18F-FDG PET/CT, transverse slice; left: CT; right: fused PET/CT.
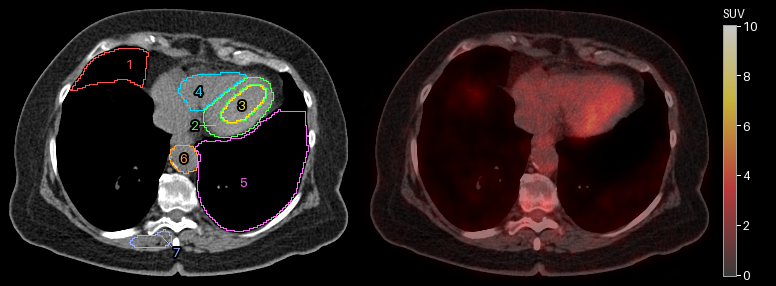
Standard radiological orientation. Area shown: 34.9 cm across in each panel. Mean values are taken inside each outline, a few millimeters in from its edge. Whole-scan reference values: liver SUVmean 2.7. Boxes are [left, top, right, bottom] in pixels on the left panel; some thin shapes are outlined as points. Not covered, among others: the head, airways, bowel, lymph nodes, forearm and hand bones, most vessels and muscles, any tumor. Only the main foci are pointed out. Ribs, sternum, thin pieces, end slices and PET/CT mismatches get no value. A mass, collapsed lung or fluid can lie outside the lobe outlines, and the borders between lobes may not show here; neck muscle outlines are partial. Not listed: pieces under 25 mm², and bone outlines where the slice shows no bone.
The slice passes through the chest.
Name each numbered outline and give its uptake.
1: right middle lobe, SUVmean 0.5, well below the liver
2: myocardium, SUVmean 2.2, below the liver
3: left ventricle, SUVmean 3.5, above the liver
4: right ventricle, SUVmean 2.0, below the liver
5: left lower lobe, SUVmean 0.4, well below the liver
6: aorta, SUVmean 1.8, below the liver
7: right deep back muscles, SUVmean 1.0
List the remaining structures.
Right lower lobe: [57, 80, 169, 230]; SUVmean 0.7, well below the liver
Left upper lobe: [280, 74, 305, 110]
Right atrium: [154, 81, 191, 125]; SUVmean 2.0, below the liver
Inferior vena cava: [152, 108, 180, 131]
Left deep back muscles: [181, 231, 228, 250]; SUVmean 0.8
Vertebrae (parts of three levels): [161, 174, 185, 179] and [158, 189, 196, 211] and [147, 217, 200, 234] and [174, 237, 179, 248]
Right ribs: [89, 43, 107, 59] and [60, 85, 69, 102] and [50, 140, 56, 174] and [104, 228, 139, 237]
Left ribs: [304, 91, 311, 107] and [309, 131, 314, 147] and [241, 194, 299, 236]